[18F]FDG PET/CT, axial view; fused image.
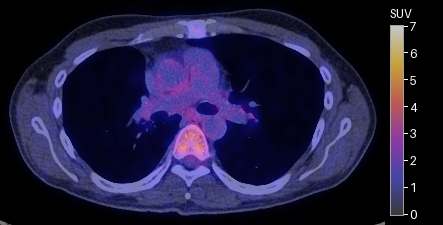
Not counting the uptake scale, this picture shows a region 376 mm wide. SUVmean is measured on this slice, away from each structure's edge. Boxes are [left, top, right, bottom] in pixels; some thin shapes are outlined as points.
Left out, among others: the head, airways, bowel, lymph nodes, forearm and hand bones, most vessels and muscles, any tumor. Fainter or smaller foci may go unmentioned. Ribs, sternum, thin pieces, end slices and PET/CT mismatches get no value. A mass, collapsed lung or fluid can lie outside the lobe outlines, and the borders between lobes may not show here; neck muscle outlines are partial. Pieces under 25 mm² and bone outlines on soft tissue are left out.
Thoracic level.
| Structure | Location | Uptake |
|---|---|---|
| left lower lobe | [215, 122, 308, 184] | SUVmean 0.5 |
| right lower lobe | [62, 107, 180, 181] | SUVmean 0.5 |
| left upper lobe | [189, 34, 323, 143] | SUVmean 0.4 |
| right upper lobe | [62, 47, 146, 113] | SUVmean 0.4 |
| aorta | [158, 61, 186, 87] and [202, 116, 226, 140] | SUVmean 1.7 |
| pulmonary artery | outline 193,48 212,54 221,95 230,107 238,111 238,120 230,118 206,98 198,98 180,109 158,109 149,113 142,110 144,105 165,98 189,80 190,71 184,54 | SUVmean 1.9 |
| left deep back muscles | [193, 178, 229, 201] | SUVmean 0.8 |
| right deep back muscles | [153, 176, 183, 198] | SUVmean 0.8 |
| left scapula | outline 345,118 350,121 349,129 329,147 323,163 300,178 322,161 326,147 338,135 341,122 | - |
| right scapula | outline 35,117 42,121 57,159 76,179 65,172 54,159 47,138 36,131 32,125 32,119 | - |
| sternum | [179, 20, 212, 37] | - |
| vertebra | [173, 125, 208, 160] and [172, 167, 209, 184] | SUVmean 3.3 |
| right ribs | [132, 36, 141, 43] and [75, 50, 94, 63] and [56, 71, 64, 86] and [53, 99, 60, 117] and [61, 131, 74, 158] and outline 169,155 169,165 160,178 143,189 109,190 93,180 93,175 97,175 113,184 132,184 159,168 | - |
| left ribs | [286, 44, 309, 57] and [319, 67, 329, 83] and [324, 93, 331, 109] and [310, 121, 323, 150] and outline 211,157 221,170 241,184 266,185 284,176 288,178 282,186 271,192 242,192 230,188 218,176 | - |